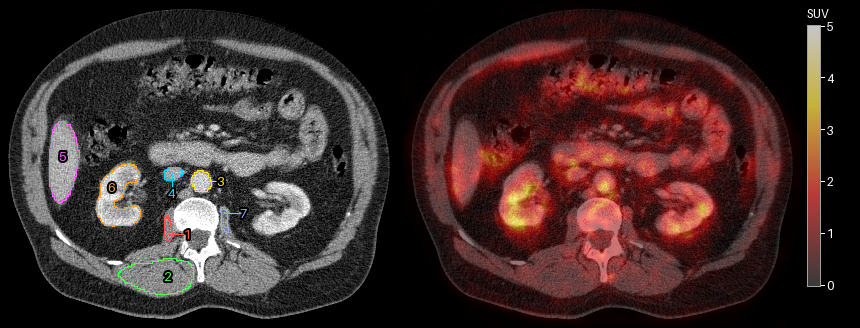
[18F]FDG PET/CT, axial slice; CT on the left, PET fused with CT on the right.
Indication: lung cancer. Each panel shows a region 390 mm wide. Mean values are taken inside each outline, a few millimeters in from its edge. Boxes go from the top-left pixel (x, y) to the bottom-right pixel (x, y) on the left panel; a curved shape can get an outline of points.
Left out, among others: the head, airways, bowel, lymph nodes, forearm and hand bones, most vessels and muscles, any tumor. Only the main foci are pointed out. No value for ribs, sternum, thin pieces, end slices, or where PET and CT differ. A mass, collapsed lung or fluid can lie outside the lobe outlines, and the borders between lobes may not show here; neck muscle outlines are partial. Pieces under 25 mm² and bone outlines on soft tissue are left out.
The slice passes through the abdomen.
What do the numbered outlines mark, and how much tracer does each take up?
1: right psoas
2: right deep back muscles, SUVmean 0.7
3: aorta, SUVmean 2.3
4: inferior vena cava
5: liver
6: right kidney, SUVmean 2.2
7: left psoas
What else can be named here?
Left kidney: (252, 181) to (310, 234); SUVmean 2.1
Pancreas: (175, 133) to (183, 139)
Left deep back muscles: (206, 249) to (274, 293); SUVmean 0.7
Vertebrae (parts of two levels): (174, 198) to (217, 229) and (209, 237) to (219, 253) and (181, 241) to (187, 253) and outline (208, 246) (213, 250) (213, 254) (203, 260) (203, 280) (198, 280) (197, 264) (184, 254) (188, 249) (199, 254) (201, 249); SUVmean 2.0
Right ribs: (57, 230) to (70, 245) and (107, 261) to (122, 265)